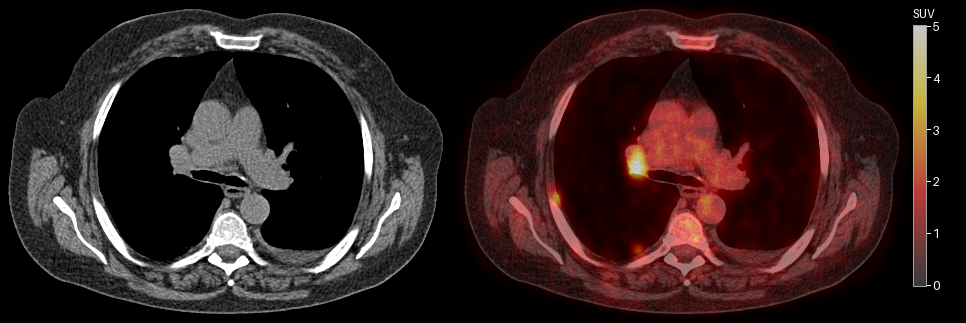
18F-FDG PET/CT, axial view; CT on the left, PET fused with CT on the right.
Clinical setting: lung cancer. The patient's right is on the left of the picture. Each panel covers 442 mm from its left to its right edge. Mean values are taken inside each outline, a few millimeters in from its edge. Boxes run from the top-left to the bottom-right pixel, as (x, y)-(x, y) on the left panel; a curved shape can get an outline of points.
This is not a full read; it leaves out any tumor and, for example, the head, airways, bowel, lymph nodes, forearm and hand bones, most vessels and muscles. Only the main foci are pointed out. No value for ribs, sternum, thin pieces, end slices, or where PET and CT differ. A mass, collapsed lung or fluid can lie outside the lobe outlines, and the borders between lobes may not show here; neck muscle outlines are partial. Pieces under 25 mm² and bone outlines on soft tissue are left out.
Thoracic level.
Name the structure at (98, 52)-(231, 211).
Right upper lobe, SUVmean about 0.4.
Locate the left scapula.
Outline (397, 193) (400, 198) (398, 207) (382, 221) (373, 243) (358, 257) (361, 249) (373, 236) (381, 217).
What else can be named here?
Right lower lobe: (112, 184)-(222, 259); SUVmean about 0.5
Right ribs: outline (117, 84) (119, 86) (114, 93) (110, 108) (106, 112) (99, 134) (94, 139) (95, 121) (98, 113) (107, 95) and outline (95, 201) (102, 207) (126, 252) (142, 265) (124, 256) (109, 239) (98, 219) and outline (208, 240) (212, 245) (212, 249) (207, 255) (183, 267) (177, 265) (179, 261) (202, 249)
Aorta: (192, 100)-(230, 139) and (240, 193)-(270, 223); SUVmean about 1.8
Right deep back muscles: (175, 267)-(222, 289); SUVmean about 0.8
Left lower lobe: (261, 190)-(353, 248); SUVmean about 0.5
Pulmonary artery: outline (243, 106) (253, 106) (259, 113) (257, 145) (260, 152) (285, 173) (287, 186) (275, 189) (261, 185) (237, 157) (211, 165) (191, 166) (186, 163) (186, 155) (192, 150) (222, 140) (231, 128) (235, 112); SUVmean about 1.7
Right scapula: outline (56, 197) (59, 197) (70, 208) (79, 233) (85, 241) (103, 255) (105, 261) (80, 239) (71, 218) (54, 202)
Left ribs: (361, 116)-(371, 175) and outline (354, 230) (356, 234) (353, 240) (336, 262) (317, 272) (309, 271) (320, 266) (329, 253) and (246, 243)-(268, 263)
Left deep back muscles: (237, 267)-(282, 289); SUVmean about 0.8
Left upper lobe: (234, 53)-(362, 214); SUVmean about 0.4
Sternum: (216, 33)-(260, 49)
Vertebrae (parts of two levels): (211, 213)-(248, 248) and (209, 253)-(220, 260) and (237, 257)-(247, 260) and (209, 258)-(248, 274); SUVmean about 2.0
A focus of increased uptake lies in the chest, right of the midline, next to the right upper lobe and the pulmonary artery, at (172, 150)-(189, 177); peak over SUV 5, where the scale ends.